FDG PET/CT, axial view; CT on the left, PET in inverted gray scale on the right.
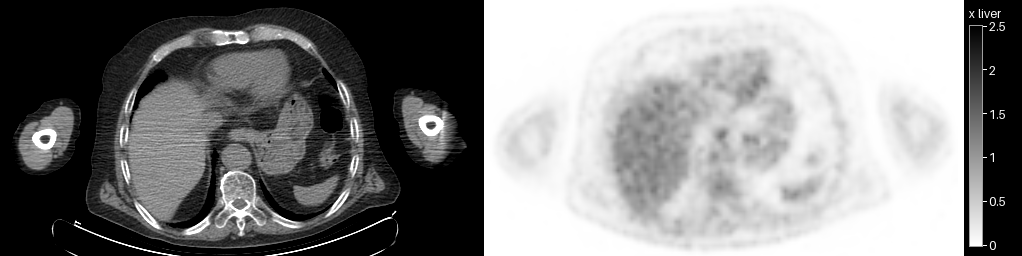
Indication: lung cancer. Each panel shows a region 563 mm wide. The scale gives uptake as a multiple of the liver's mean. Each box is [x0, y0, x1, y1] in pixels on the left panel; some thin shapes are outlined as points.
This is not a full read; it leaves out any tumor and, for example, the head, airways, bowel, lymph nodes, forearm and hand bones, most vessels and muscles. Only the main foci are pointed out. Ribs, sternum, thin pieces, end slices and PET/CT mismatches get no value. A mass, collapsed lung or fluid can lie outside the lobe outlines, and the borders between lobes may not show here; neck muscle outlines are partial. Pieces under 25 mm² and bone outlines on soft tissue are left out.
Lower chest and upper abdomen.
Outlined structures:
Liver: [128, 84, 207, 218]; here 1.0 times the whole liver's mean
Left lower lobe: outline 261,183 274,202 288,212 304,215 318,213 303,220 291,220 282,216 269,203
Right lower lobe: outline 211,176 214,176 214,193 213,202 207,214 191,226 170,225 185,222 201,211 208,198 and [211, 153, 215, 167]
Right middle lobe: outline 156,72 160,72 164,79 152,86 136,103 136,95 141,85
Left upper lobe: [323, 69, 335, 85]
Spleen: [293, 176, 337, 204]; mean uptake 0.8 times the liver's
Stomach: [252, 95, 313, 173]; mean uptake 0.7 times the liver's
Myocardium: [249, 51, 290, 107]
Left ventricle: [269, 60, 280, 80]
Right ventricle: [207, 49, 268, 98]; mean uptake 0.7 times the liver's
Aorta: [222, 144, 251, 168]; mean uptake 0.8 times the liver's
Inferior vena cava: [200, 112, 221, 131]; mean uptake 0.8 times the liver's
Left deep back muscles: [245, 221, 281, 234]
Right deep back muscles: [204, 222, 236, 237]
Left humerus: [419, 115, 442, 135]; mean uptake 0.2 times the liver's
Right humerus: [32, 128, 56, 149]; mean uptake 0.2 times the liver's
Sternum: [219, 31, 245, 44]
Vertebrae (parts of two levels): [215, 172, 266, 227] and [236, 217, 244, 234]; mean uptake 0.9 times the liver's
Right ribs: [125, 91, 135, 112] and [120, 127, 127, 146] and [122, 161, 129, 184] and [136, 204, 160, 229] and [186, 215, 210, 233]
Left ribs: [338, 83, 348, 106] and [351, 121, 357, 139] and [350, 157, 357, 175] and [326, 191, 347, 217] and [272, 213, 298, 227]